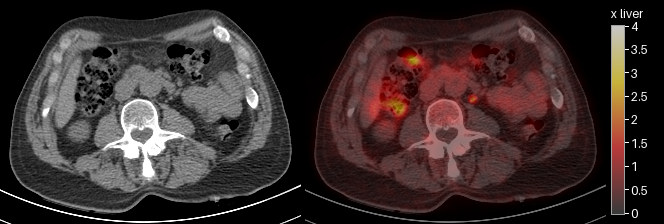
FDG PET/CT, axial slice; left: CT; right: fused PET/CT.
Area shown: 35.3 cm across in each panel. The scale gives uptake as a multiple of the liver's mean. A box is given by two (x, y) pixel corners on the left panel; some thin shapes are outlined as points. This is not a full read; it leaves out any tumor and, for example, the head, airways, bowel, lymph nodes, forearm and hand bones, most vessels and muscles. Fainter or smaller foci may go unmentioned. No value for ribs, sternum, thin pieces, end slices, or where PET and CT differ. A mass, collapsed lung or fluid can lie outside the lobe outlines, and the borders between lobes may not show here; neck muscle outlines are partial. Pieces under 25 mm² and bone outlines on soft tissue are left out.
Abdomen.
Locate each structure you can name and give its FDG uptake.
[{"structure": "right kidney", "location": "(69, 121)-(90, 140)"}, {"structure": "liver", "location": "(55, 58)-(80, 126)", "uptake": "here 0.9 times the whole liver's mean"}, {"structure": "aorta", "location": "(140, 80)-(161, 95)", "uptake": "mean uptake 0.7 times the liver's"}, {"structure": "inferior vena cava", "location": "(115, 85)-(132, 99)"}, {"structure": "left deep back muscles", "location": "(154, 143)-(206, 186)", "uptake": "mean uptake 0.3 times the liver's"}, {"structure": "right deep back muscles", "location": "(92, 154)-(141, 190)", "uptake": "mean uptake 0.3 times the liver's"}, {"structure": "left psoas", "location": "(163, 107)-(192, 133)", "uptake": "mean uptake 0.3 times the liver's"}, {"structure": "right psoas", "location": "(95, 113)-(118, 144)", "uptake": "mean uptake 0.4 times the liver's"}, {"structure": "vertebrae (parts of two levels)", "location": "outline (134, 100) (144, 100) (152, 105) (157, 127) (161, 131) (182, 136) (167, 138) (163, 141) (163, 148) (150, 141) (145, 147) (145, 153) (140, 145) (134, 145) (125, 156) (119, 147) (104, 149) (125, 135) (122, 111) and (147, 142)-(158, 154) and (129, 146)-(137, 157) and (144, 162)-(152, 175)", "uptake": "mean uptake 0.9 times the liver's"}, {"structure": "left rib", "location": "(248, 95)-(257, 107)"}]
Further areas of uptake in the abdomen or pelvis: (84, 100)-(98, 113) and (103, 56)-(113, 64); highest among them: peak uptake 2.9 times the liver's mean.